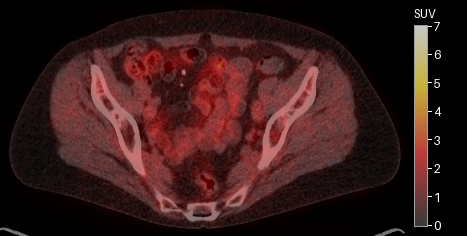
PET/CT with FDG, axial view; fused image.
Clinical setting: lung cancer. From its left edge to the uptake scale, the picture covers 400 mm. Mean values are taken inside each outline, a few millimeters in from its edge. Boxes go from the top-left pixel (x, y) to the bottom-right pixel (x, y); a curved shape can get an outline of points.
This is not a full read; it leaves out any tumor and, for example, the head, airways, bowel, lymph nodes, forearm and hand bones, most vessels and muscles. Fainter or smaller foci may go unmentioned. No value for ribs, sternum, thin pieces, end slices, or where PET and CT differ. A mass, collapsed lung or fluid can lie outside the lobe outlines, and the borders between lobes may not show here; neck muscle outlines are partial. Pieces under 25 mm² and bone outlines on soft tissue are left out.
The slice passes through the pelvis.
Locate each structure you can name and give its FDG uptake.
| Structure | Location | Uptake |
|---|---|---|
| left external iliac artery | (253, 100) to (260, 107) | - |
| right external iliac artery | (148, 100) to (154, 105) | - |
| left external iliac vein | (251, 108) to (263, 120) | - |
| right external iliac vein | (144, 106) to (155, 119) | - |
| left gluteus maximus | outline (341, 138) (349, 141) (349, 150) (340, 159) (298, 174) (260, 199) (248, 199) (250, 192) (264, 178) (283, 168) (296, 155) | SUVmean 0.8 |
| right gluteus maximus | outline (61, 134) (84, 141) (140, 180) (157, 201) (157, 207) (150, 207) (124, 188) (62, 156) (58, 145) | SUVmean 0.8 |
| left gluteus medius | (287, 72) to (352, 153) | SUVmean 1.1 |
| right gluteus medius | outline (65, 68) (72, 69) (73, 94) (78, 105) (107, 132) (118, 153) (104, 150) (80, 134) (56, 127) (51, 100) (54, 81) | SUVmean 1.1 |
| left gluteus minimus | outline (324, 69) (334, 71) (329, 99) (314, 116) (292, 128) (293, 121) (318, 94) (318, 78) | SUVmean 0.9 |
| right gluteus minimus | outline (78, 64) (86, 68) (90, 96) (109, 120) (110, 130) (87, 110) (79, 97) (76, 85) | SUVmean 1.0 |
| left iliopsoas | (258, 57) to (312, 111) | SUVmean 1.1 |
| right iliopsoas | (98, 58) to (147, 114) | SUVmean 1.2 |
| left ilium | outline (313, 66) (317, 68) (314, 99) (289, 124) (283, 143) (269, 164) (259, 168) (268, 120) (298, 91) | SUVmean 1.6 |
| right ilium | outline (93, 64) (103, 74) (109, 93) (137, 124) (143, 174) (133, 167) (122, 150) (116, 129) (91, 96) | SUVmean 1.4 |
| sacrum | (156, 191) to (220, 220) and (224, 186) to (247, 207) | SUVmean 0.9 |